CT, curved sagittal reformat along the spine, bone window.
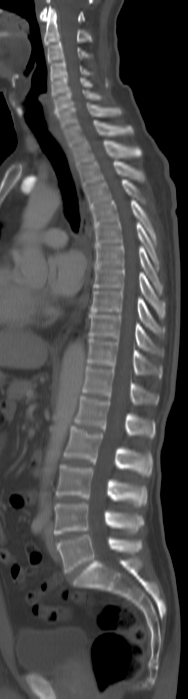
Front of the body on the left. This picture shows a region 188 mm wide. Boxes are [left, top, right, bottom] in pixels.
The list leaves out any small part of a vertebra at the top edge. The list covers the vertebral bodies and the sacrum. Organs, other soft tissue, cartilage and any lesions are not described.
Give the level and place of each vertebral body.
The vertebral bodies shown are:
- C1: [39, 9, 46, 20] (anterior arch)
- C2: [44, 6, 60, 44] (body and dens)
- C3: [47, 45, 63, 59]
- C4: [50, 63, 66, 77]
- C5: [52, 79, 68, 92]
- C6: [55, 96, 70, 108]
- C7: [59, 111, 74, 123]
- T1: [67, 127, 80, 143]
- T2: [74, 144, 93, 161]
- T3: [79, 165, 100, 182]
- T4: [85, 184, 110, 203]
- T5: [92, 204, 117, 221]
- T6: [95, 225, 121, 242]
- T7: [95, 246, 122, 263]
- T8: [95, 270, 122, 287]
- T9: [92, 291, 121, 311]
- T10: [91, 315, 119, 336]
- T11: [88, 342, 117, 365]
- T12: [84, 369, 113, 395]
- L1: [77, 399, 108, 425]
- L2: [67, 429, 100, 458]
- L3: [58, 465, 91, 496]
- L4: [55, 504, 88, 533]
- L5: [59, 536, 93, 569]
- Sacrum and coccyx: [72, 558, 165, 686]